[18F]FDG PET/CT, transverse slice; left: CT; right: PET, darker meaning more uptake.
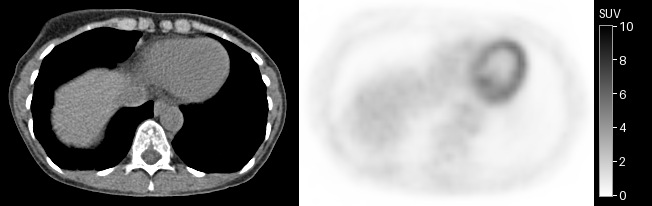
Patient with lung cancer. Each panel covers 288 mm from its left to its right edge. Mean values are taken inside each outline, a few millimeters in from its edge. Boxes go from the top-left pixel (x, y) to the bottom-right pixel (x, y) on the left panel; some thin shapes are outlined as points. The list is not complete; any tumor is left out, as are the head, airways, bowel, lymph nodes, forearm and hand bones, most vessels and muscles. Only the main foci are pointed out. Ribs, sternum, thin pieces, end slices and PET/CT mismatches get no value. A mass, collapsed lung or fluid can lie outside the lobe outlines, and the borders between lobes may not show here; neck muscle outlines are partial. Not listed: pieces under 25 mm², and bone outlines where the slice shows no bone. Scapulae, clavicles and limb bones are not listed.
Lower chest and upper abdomen.
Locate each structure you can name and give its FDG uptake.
Liver, (51, 68) to (133, 145), SUVmean 2.2. Left lower lobe, (173, 65) to (267, 171), SUVmean 0.5, well below the liver. Right lower lobe, outline (65, 43) (89, 46) (115, 60) (113, 64) (86, 65) (57, 82) (50, 91) (48, 130) (67, 152) (88, 154) (101, 149) (111, 123) (123, 109) (152, 102) (152, 116) (136, 123) (127, 151) (108, 167) (98, 169) (94, 162) (90, 168) (56, 164) (34, 133) (31, 100) (37, 76) (45, 57) (56, 46), SUVmean 0.5, well below the liver. The right middle lobe is at (62, 28) to (139, 59), SUVmean 0.3, well below the liver. Left upper lobe at (220, 39) to (256, 70). Myocardium outline (203, 39) (219, 40) (229, 51) (229, 73) (209, 98) (190, 101) (180, 98) (171, 83) (186, 54): peak SUV 5.1 in this picture. Left ventricle, (186, 43) to (224, 88), SUVmean 2.9, above the liver. Right ventricle, (142, 39) to (202, 84), SUVmean 2.4, similar to the liver. The aorta is at (160, 106) to (182, 132), SUVmean 2.0, similar to the liver. Inferior vena cava (119, 86) to (145, 105): SUVmean 1.8, below the liver. Left deep back muscles, (156, 171) to (205, 192), SUVmean 1.0. The right deep back muscles are at (106, 171) to (147, 190), SUVmean 1.1. The vertebra is at (124, 121) to (173, 173), SUVmean 1.7. The right ribs are at (40, 45) to (53, 56) and (31, 69) to (38, 82) and (26, 94) to (32, 107) and (28, 119) to (33, 138) and (46, 157) to (61, 172) and (97, 168) to (112, 175). Left ribs: (251, 53) to (261, 62) and (262, 74) to (269, 84) and (268, 96) to (272, 108) and (267, 123) to (270, 138) and (240, 157) to (253, 172) and (188, 168) to (204, 176).